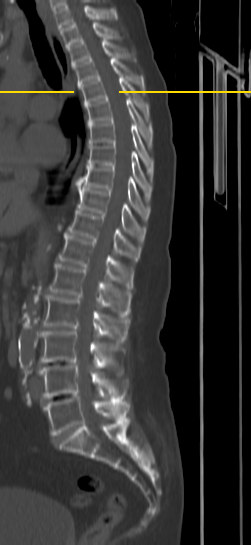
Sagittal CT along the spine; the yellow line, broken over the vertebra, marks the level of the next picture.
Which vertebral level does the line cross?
The slice is at T5.
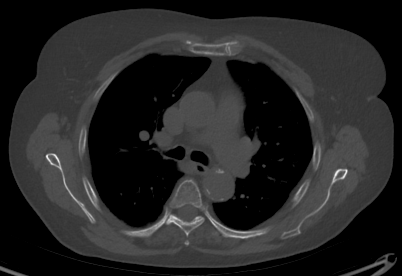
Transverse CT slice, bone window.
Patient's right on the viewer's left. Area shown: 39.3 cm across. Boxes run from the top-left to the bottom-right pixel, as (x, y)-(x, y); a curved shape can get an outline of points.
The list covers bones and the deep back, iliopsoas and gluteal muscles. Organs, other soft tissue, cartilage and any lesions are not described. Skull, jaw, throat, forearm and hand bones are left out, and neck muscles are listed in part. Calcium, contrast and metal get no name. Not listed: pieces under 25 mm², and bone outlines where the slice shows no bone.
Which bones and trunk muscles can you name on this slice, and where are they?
T5 vertebra at (172, 179)-(201, 207) and (168, 215)-(204, 234). Left 3rd rib: (297, 94)-(313, 122). The left 4th rib is at (312, 145)-(319, 171). Left 5th rib at (291, 182)-(307, 208). Left 6th rib: outline (205, 206) (209, 214) (228, 229) (241, 232) (262, 231) (246, 238) (224, 236) (205, 216) (203, 212). The right 3rd rib is at (93, 76)-(112, 101). Right 4th rib at (78, 129)-(85, 159). The right 5th rib is at (84, 180)-(101, 212). Right 6th rib: outline (168, 206) (170, 206) (170, 212) (165, 222) (149, 236) (132, 236) (121, 232) (139, 231) (151, 227) (163, 217). The sternum is at (190, 43)-(229, 55). The left scapula is at outline (337, 169) (346, 169) (347, 172) (343, 179) (337, 180) (331, 186) (326, 202) (302, 222) (298, 233) (283, 236) (284, 232) (295, 228) (303, 218) (324, 201). Right scapula at outline (49, 153) (58, 157) (69, 190) (91, 214) (93, 222) (69, 194) (64, 186) (60, 170) (47, 160) (46, 155). Left deep back muscles: (192, 226)-(222, 245). The right deep back muscles are at (152, 226)-(182, 246).